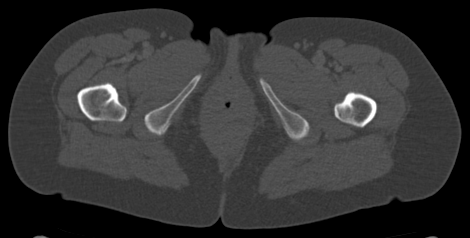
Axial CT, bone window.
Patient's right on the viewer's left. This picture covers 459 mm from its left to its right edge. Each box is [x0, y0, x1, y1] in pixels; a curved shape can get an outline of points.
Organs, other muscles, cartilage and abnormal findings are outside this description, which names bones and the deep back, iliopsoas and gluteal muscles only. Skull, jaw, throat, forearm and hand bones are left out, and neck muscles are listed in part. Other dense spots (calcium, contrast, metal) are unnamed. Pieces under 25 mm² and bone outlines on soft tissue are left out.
Pelvic level.
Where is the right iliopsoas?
At [113, 71, 122, 82].
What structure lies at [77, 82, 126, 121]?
Right femur.
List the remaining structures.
Right gluteus maximus: [66, 124, 182, 185]
Left femur: [334, 91, 376, 127]
Left inferior pubic (ischiopubic) ramus and ischium: outline 260,78 269,84 275,96 290,111 307,121 309,130 304,137 293,139 286,133 260,85
Right inferior pubic (ischiopubic) ramus and ischium: outline 196,75 201,75 198,82 179,104 164,133 149,131 145,115 172,101
Left gluteus maximus: [263, 135, 387, 196]